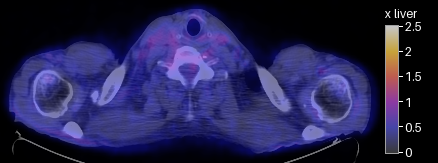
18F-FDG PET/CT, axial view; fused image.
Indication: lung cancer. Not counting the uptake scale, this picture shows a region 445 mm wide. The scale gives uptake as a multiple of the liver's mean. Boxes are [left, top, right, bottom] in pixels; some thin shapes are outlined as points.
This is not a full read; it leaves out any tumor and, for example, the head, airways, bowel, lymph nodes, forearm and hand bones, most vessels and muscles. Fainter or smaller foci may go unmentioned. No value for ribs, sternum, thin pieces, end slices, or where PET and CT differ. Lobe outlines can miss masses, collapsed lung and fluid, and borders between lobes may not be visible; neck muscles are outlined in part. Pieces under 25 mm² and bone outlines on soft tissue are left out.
Level of the lower cervical spine.
Structures:
- Left thyroid lobe: [210, 32, 216, 40]
- Right thyroid lobe: [172, 28, 179, 40]
- Left deep back muscles (part): [197, 87, 218, 113]; mean uptake 0.4 times the liver's
- Right deep back muscles (part): [158, 82, 181, 111]; mean uptake 0.4 times the liver's
- Left clavicle: [261, 71, 290, 111]; mean uptake 0.3 times the liver's
- Right clavicle: [89, 68, 122, 104]; mean uptake 0.4 times the liver's
- Left humerus: [310, 75, 351, 122]; mean uptake 0.3 times the liver's
- Right humerus: [33, 70, 73, 117]; mean uptake 0.3 times the liver's
- Left scapula: [303, 125, 325, 138]
- Right scapula: [63, 121, 81, 137]
- Vertebrae (parts of three levels): [177, 46, 197, 53] and [158, 53, 217, 84] and [216, 71, 226, 79]